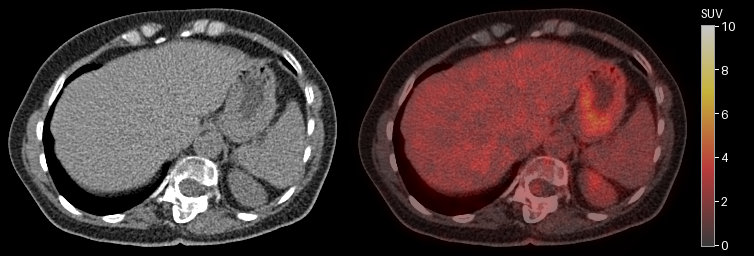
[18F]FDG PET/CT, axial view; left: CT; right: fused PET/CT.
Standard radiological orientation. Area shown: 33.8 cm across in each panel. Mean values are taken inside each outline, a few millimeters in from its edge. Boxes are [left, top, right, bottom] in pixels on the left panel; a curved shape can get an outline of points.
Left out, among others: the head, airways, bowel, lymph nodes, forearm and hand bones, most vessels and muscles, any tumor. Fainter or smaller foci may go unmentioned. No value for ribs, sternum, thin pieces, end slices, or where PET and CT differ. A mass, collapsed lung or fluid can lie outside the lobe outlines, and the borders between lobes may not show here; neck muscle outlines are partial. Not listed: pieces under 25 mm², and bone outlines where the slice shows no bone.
Level of the lung bases and upper abdomen.
Left kidney, [229, 173, 265, 206], mean SUV 2.4. Liver, [50, 40, 246, 192], mean SUV 2.3. The lower lobe of the right lung is at outline 50,108 48,132 52,155 81,190 92,196 111,199 134,196 156,187 142,201 116,213 103,215 73,206 58,190 46,161 43,128, mean SUV 0.8. The middle lobe of the right lung is at [69, 65, 96, 79]. Spleen, [237, 100, 303, 187], mean SUV 1.8. The stomach with its contents is at [218, 60, 276, 142], mean SUV 2.8; in or next to it: SUV up to 4.8 here. Aorta [194, 134, 222, 158]: mean SUV 1.7. The left paraspinal muscles are at [194, 210, 236, 232], mean SUV 0.8. Right paraspinal muscles, [132, 205, 168, 226], mean SUV 0.6. Vertebrae (parts of three levels), [158, 157, 209, 212] and [209, 162, 217, 184] and [200, 193, 213, 202] and [174, 205, 178, 218], mean SUV 1.9. The right ribs are at [49, 76, 63, 104] and [37, 120, 42, 138] and [40, 153, 46, 170] and [60, 196, 77, 213] and [103, 214, 122, 221]. Left ribs at [283, 50, 300, 70] and [306, 86, 313, 101] and [309, 119, 313, 133] and [304, 146, 310, 161] and [280, 188, 294, 202] and [238, 214, 256, 219].